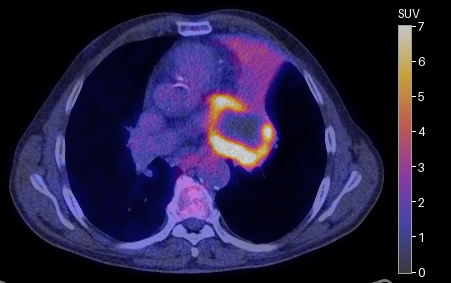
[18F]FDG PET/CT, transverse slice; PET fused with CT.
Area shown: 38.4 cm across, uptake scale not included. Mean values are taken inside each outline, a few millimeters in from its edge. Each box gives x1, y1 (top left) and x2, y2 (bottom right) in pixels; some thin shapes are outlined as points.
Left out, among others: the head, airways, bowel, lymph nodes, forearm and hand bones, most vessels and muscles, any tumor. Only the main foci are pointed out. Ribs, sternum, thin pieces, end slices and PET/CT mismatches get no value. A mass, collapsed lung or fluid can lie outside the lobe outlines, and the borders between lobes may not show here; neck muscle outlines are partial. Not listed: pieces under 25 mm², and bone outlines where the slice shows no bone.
The slice passes through the chest.
[{"structure": "left lower lobe", "location": "x1=215 y1=149 x2=321 y2=242", "uptake": "SUVmean 0.3"}, {"structure": "right lower lobe", "location": "x1=75 y1=166 x2=181 y2=240", "uptake": "SUVmean 0.7"}, {"structure": "left upper lobe", "location": "x1=266 y1=64 x2=325 y2=180", "uptake": "SUVmean 0.3"}, {"structure": "right upper lobe", "location": "x1=66 y1=38 x2=170 y2=194", "uptake": "SUVmean 0.5"}, {"structure": "right ventricle", "location": "x1=171 y1=44 x2=216 y2=85", "uptake": "SUVmean 1.6"}, {"structure": "aorta", "location": "x1=152 y1=83 x2=194 y2=111 and x1=198 y1=157 x2=230 y2=188", "uptake": "SUVmean 1.9"}, {"structure": "pulmonary artery", "location": "x1=135 y1=131 x2=176 y2=163", "uptake": "SUVmean 1.6"}, {"structure": "left deep back muscles", "location": "x1=200 y1=240 x2=237 y2=260", "uptake": "SUVmean 1.0"}, {"structure": "right deep back muscles", "location": "x1=152 y1=238 x2=190 y2=259", "uptake": "SUVmean 1.0"}, {"structure": "left scapula", "location": "outline 353,172 360,175 359,182 340,197 329,215 320,219 339,195"}, {"structure": "right scapula", "location": "outline 33,175 40,177 55,198 61,214 71,224 71,228 60,219 52,199 32,184 31,177"}, {"structure": "sternum", "location": "x1=177 y1=21 x2=211 y2=35"}, {"structure": "vertebrae (parts of three levels)", "location": "x1=169 y1=178 x2=214 y2=220 and x1=175 y1=226 x2=184 y2=230 and x1=202 y1=226 x2=211 y2=231 and x1=172 y1=231 x2=213 y2=244 and x1=192 y1=248 x2=197 y2=256", "uptake": "SUVmean 2.4"}, {"structure": "right ribs", "location": "x1=66 y1=81 x2=82 y2=113 and x1=55 y1=138 x2=64 y2=168 and x1=65 y1=189 x2=87 y2=227 and outline 168,213 174,218 175,223 163,239 137,248 133,245 131,247 126,245 145,240 159,233 168,222"}, {"structure": "left ribs", "location": "x1=305 y1=72 x2=322 y2=103 and x1=325 y1=128 x2=334 y2=154 and outline 326,178 328,178 327,193 318,211 308,222 320,184 and outline 217,213 218,224 232,237 252,245 273,247 254,251 224,241 212,224"}]
Increased uptake in the chest, left of the midline, next to the left lower lobe and the left upper lobe covers x1=207 y1=120 x2=275 y2=169 (peak above SUV 7, the top of the scale). An area of increased uptake lies in the chest, left of the midline, covering x1=203 y1=93 x2=262 y2=120; peak above SUV 7, the top of the scale. A focus of increased uptake lies in the chest, left of the midline, at x1=228 y1=39 x2=278 y2=87; peak SUV 3.4 in this picture.